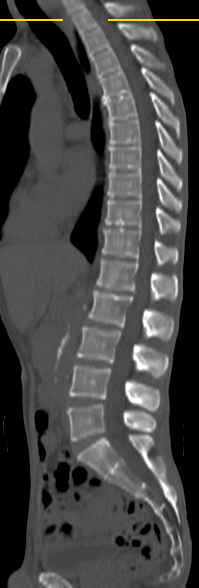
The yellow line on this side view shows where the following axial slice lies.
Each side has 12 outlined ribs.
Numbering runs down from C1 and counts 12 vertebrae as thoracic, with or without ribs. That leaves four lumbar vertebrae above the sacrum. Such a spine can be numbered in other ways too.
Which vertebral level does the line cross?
The slice is at T2.
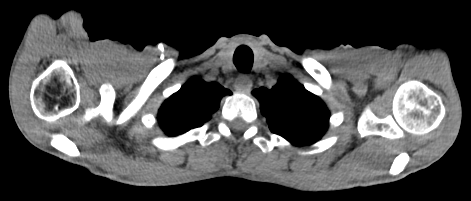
CT, axial slice, soft-tissue window.
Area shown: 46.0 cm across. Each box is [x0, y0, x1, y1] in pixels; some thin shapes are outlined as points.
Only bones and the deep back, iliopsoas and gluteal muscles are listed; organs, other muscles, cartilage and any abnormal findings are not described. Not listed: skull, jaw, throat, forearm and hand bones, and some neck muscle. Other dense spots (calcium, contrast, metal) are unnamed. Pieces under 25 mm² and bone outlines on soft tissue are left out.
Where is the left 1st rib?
At [304, 83, 320, 95].
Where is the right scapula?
At [80, 85, 115, 124] and [51, 134, 78, 156].
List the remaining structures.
T2 vertebra: [223, 94, 255, 121] and [244, 133, 255, 138]
Right 2nd rib: [143, 116, 154, 125]
Left clavicle: [302, 58, 331, 89]
Left scapula: [358, 108, 405, 138] and [390, 153, 409, 174]
Right deep back muscles: [196, 140, 231, 167]
Left 2nd rib: [330, 114, 342, 125]
Right humerus: [30, 60, 80, 121]
Part of T3: [253, 137, 272, 152] and [200, 133, 219, 145] and [218, 125, 229, 133] and [244, 126, 255, 135]
Right 3rd rib: outline 204,126 207,126 205,132 199,138 183,142 174,149 164,149 153,142 156,139 182,136 190,129
Right clavicle: outline 169,59 173,60 173,67 138,111 115,123 150,73
Left humerus: [393, 80, 444, 134]
Right 1st rib: [164, 85, 180, 96]
Left 3rd rib: [301, 137, 336, 153] and [270, 134, 289, 145]
Left deep back muscles: [240, 145, 274, 172]